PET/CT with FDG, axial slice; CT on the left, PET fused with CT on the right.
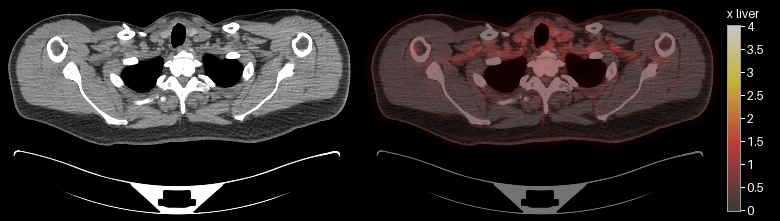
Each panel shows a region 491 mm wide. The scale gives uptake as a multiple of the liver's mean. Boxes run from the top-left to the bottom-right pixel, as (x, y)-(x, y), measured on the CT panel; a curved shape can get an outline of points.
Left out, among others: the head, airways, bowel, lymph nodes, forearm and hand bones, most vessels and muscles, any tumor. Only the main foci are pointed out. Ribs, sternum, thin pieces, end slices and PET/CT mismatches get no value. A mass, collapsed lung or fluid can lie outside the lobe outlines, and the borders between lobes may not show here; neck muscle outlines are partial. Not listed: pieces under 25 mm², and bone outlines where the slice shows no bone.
The slice passes through the thoracic inlet.
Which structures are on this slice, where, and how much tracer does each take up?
[{"structure": "left upper lobe", "location": "(207, 61)-(238, 83)", "uptake": "mean uptake 0.2 times the liver's"}, {"structure": "right upper lobe", "location": "(125, 59)-(161, 89)", "uptake": "mean uptake 0.2 times the liver's"}, {"structure": "left thyroid lobe", "location": "(182, 22)-(196, 36)"}, {"structure": "right thyroid lobe", "location": "(161, 22)-(175, 38)"}, {"structure": "left deep back muscles", "location": "(186, 92)-(207, 111)", "uptake": "mean uptake 0.3 times the liver's"}, {"structure": "right deep back muscles", "location": "(158, 91)-(178, 114)", "uptake": "mean uptake 0.3 times the liver's"}, {"structure": "left clavicle", "location": "(223, 23)-(238, 32)"}, {"structure": "right clavicle", "location": "(117, 28)-(136, 39)", "uptake": "mean uptake 0.2 times the liver's"}, {"structure": "left humerus", "location": "(292, 32)-(311, 56)", "uptake": "mean uptake 0.3 times the liver's"}, {"structure": "right humerus", "location": "(47, 36)-(67, 62)", "uptake": "mean uptake 0.4 times the liver's"}, {"structure": "left scapula", "location": "outline (287, 62) (293, 64) (292, 74) (282, 79) (273, 94) (257, 108) (242, 119) (235, 117) (254, 108) (274, 90) (278, 73)", "uptake": "mean uptake 0.4 times the liver's"}, {"structure": "right scapula", "location": "outline (71, 62) (75, 64) (79, 72) (81, 88) (89, 100) (102, 112) (116, 119) (125, 120) (125, 122) (108, 122) (90, 104) (81, 93) (77, 83) (64, 75) (64, 68)", "uptake": "mean uptake 0.4 times the liver's"}, {"structure": "vertebrae (parts of three levels)", "location": "(176, 52)-(189, 56) and (171, 59)-(194, 75) and outline (170, 77) (177, 80) (183, 89) (192, 78) (204, 83) (208, 89) (189, 92) (183, 100) (184, 111) (182, 113) (178, 94) (170, 88) (161, 87) (161, 84)", "uptake": "mean uptake 0.5 times the liver's"}, {"structure": "right ribs", "location": "(123, 58)-(136, 64) and (165, 61)-(170, 66) and (111, 73)-(122, 86) and (157, 76)-(165, 84) and (136, 99)-(150, 103)"}, {"structure": "left ribs", "location": "(227, 53)-(239, 57) and (195, 61)-(200, 65) and (243, 62)-(252, 78) and (198, 75)-(214, 85)"}]